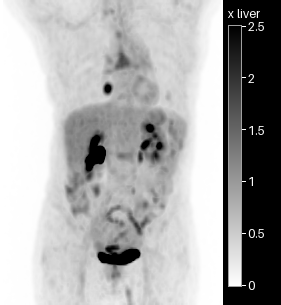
FDG PET of the trunk, maximum intensity projection, seen from the front, shoulders to thighs, in inverted gray scale.
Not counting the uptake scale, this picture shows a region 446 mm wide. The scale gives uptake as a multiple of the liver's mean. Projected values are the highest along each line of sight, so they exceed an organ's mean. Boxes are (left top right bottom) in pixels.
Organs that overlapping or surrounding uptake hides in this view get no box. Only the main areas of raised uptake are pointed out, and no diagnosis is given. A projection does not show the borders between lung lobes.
Heart, (109 64 160 110), up to 1.2 x liver. Liver, (63 102 155 175), around 1.1 on the scale as projected. Left kidney, (135 117 173 168), peak above the display maximum of 2.5 x liver. The right kidney is at (76 124 107 178), peak above the display maximum of 2.5 x liver. Bladder, (96 247 140 265), peak above the display maximum of 2.5 x liver.
There is a focus of increased uptake in the right lung field, in or next to the lower lobe of the right lung (peak above the display maximum of 2.5 x liver), at (102 82 113 94). There is a focus of increased uptake in the chest, near the midline (up to 1.8 x liver), at (115 52 130 70).
Further areas of uptake project over the abdomen or pelvis at (105 244 118 254); peak above the display maximum of 2.5 x liver.